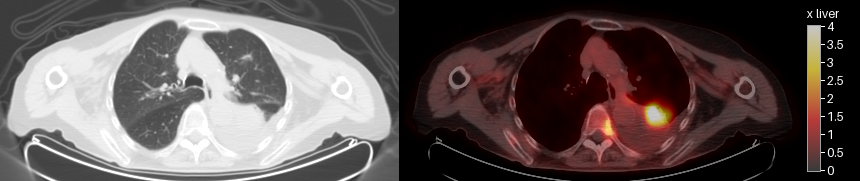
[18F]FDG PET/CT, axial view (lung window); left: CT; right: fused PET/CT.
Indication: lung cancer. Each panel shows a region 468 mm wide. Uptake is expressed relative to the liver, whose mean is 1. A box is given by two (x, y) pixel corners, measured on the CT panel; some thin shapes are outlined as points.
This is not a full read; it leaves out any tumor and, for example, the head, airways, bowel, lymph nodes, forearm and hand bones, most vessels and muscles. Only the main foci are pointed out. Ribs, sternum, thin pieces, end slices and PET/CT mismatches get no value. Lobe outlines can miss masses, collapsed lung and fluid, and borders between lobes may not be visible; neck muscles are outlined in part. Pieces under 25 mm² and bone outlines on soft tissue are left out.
The slice passes through the chest.
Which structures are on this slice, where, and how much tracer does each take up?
Structures:
Right lower lobe: (123, 88)-(204, 149); mean uptake 0.2 times the liver's
Left upper lobe: (202, 28)-(286, 121); mean uptake 0.3 times the liver's
Right upper lobe: (112, 21)-(195, 125); mean uptake 0.2 times the liver's
Aorta: (190, 46)-(218, 73) and (210, 100)-(232, 125); mean uptake 0.8 times the liver's
Left deep back muscles: (201, 148)-(222, 161)
Right deep back muscles: (170, 148)-(192, 161)
Left humerus: (331, 76)-(351, 97); mean uptake 0.4 times the liver's
Right humerus: (46, 65)-(67, 87); mean uptake 0.2 times the liver's
Left scapula: (262, 140)-(287, 163)
Right scapula: outline (102, 128) (106, 129) (118, 148) (128, 157) (128, 162) (124, 162) (109, 146) (102, 136)
Sternum: (184, 19)-(218, 30)
Vertebrae (parts of two levels): (182, 106)-(209, 135) and (183, 140)-(191, 144) and (199, 140)-(207, 145) and (181, 141)-(207, 160); mean uptake 1.1 times the liver's outside the focus
Right ribs: (130, 32)-(141, 49) and (109, 76)-(114, 90) and (107, 99)-(111, 110) and (112, 118)-(119, 128) and (123, 136)-(135, 149)
Left ribs: (259, 35)-(271, 51) and (284, 102)-(290, 113) and (277, 119)-(283, 129) and (208, 135)-(231, 155) and (254, 138)-(270, 153)
Focal uptake in the chest, left of the midline, next to the left upper lobe, at (238, 100)-(270, 129): peak above 4 times the liver's mean, the top of the scale. There is a focus of increased uptake at the edge of the spine (peak uptake 2.7 times the liver's mean), at (201, 117)-(213, 139). At the edge of a vertebra, degenerative change or muscle can take up FDG; infection, inflammation or a tumor can look the same.